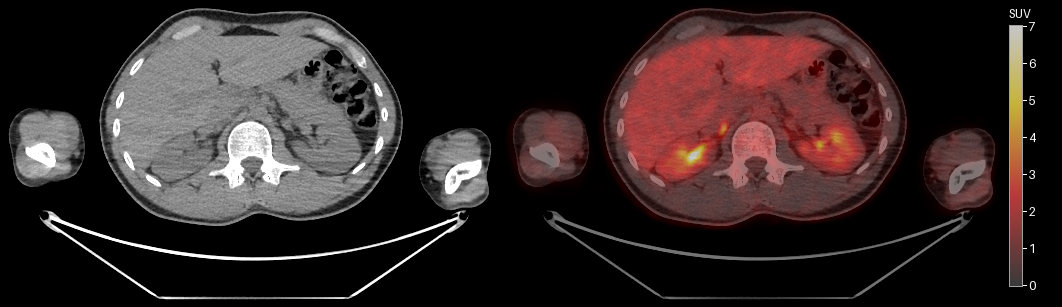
PET/CT with FDG, axial slice; left: CT; right: fused PET/CT.
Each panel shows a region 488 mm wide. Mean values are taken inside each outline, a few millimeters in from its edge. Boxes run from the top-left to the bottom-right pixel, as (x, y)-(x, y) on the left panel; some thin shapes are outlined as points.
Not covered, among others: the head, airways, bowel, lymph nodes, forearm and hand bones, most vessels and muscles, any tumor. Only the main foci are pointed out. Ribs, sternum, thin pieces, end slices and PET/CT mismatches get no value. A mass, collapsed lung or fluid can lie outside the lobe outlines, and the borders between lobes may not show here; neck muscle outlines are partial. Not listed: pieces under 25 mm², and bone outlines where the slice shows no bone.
The slice passes through the abdomen.
Structures:
- Left kidney: (293, 125)-(358, 169); mean SUV 2.6
- Right kidney: (152, 134)-(211, 179); mean SUV 2.9
- Liver: (122, 33)-(328, 167); mean SUV 2.0
- Pancreas: (270, 80)-(346, 122); mean SUV 1.3
- Stomach with its contents: (296, 57)-(323, 96); mean SUV 1.4
- Aorta: (250, 103)-(266, 118)
- IVC: (210, 97)-(238, 121); mean SUV 1.4
- Portal or splenic vein: (199, 90)-(225, 96)
- Left paraspinal muscles: (261, 172)-(342, 209); mean SUV 0.5
- Right paraspinal muscles: (163, 180)-(250, 214); mean SUV 0.6
- Left psoas muscle: (273, 130)-(288, 157)
- Right psoas muscle: (218, 145)-(225, 161)
- Left humerus: (445, 160)-(480, 193); mean SUV 0.3
- Right humerus: (26, 143)-(55, 166); mean SUV 0.3
- Vertebra: outline (247, 122) (257, 123) (267, 130) (271, 157) (277, 163) (298, 169) (282, 171) (275, 184) (261, 169) (263, 159) (248, 155) (239, 162) (242, 170) (233, 187) (225, 175) (210, 174) (227, 166) (229, 136) (236, 126); mean SUV 1.6
- Right ribs: (130, 59)-(142, 74) and (116, 93)-(122, 107) and (113, 120)-(119, 135) and (124, 153)-(133, 168) and (147, 176)-(159, 185)
- Left ribs: (375, 84)-(381, 95) and (382, 109)-(386, 119) and (376, 139)-(382, 152) and (353, 164)-(364, 173)
Increased uptake in or close to the left kidney lies at (313, 142)-(318, 147) and (330, 135)-(333, 140); brightest of these: SUV up to 4.7 here. On PET there is increased uptake at (176, 145)-(200, 164), in or next to the right kidney (peak above the display maximum of SUV 7).